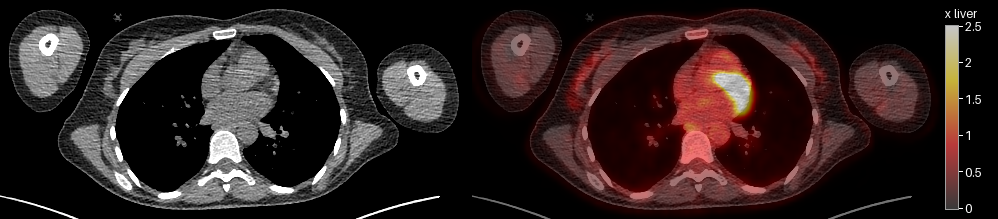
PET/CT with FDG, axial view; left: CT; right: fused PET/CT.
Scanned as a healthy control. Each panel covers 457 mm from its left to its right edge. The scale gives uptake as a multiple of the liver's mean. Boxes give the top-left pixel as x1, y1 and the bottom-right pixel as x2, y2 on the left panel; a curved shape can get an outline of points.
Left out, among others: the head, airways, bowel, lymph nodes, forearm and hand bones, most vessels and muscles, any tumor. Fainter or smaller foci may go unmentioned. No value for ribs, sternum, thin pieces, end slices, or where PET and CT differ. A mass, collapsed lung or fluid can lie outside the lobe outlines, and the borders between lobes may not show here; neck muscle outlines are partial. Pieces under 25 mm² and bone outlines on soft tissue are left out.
The slice passes through the chest.
The lower lobe of the left lung is at x1=245 y1=116 x2=338 y2=185, about 0.2 x liver. Lower lobe of the right lung, x1=116 y1=111 x2=212 y2=192, about 0.2 x liver. Middle lobe of the right lung, x1=116 y1=62 x2=209 y2=127, about 0.2 x liver. Upper lobe of the left lung x1=243 y1=34 x2=339 y2=129: about 0.2 x liver. Upper lobe of the right lung: x1=151 y1=41 x2=229 y2=69. Heart muscle, x1=255 y1=77 x2=263 y2=81, peak above the display maximum of 2.5 x liver. The left atrium is at x1=207 y1=94 x2=264 y2=124, about 0.9 x liver. Right atrium x1=199 y1=63 x2=220 y2=97: about 0.7 x liver. The right ventricle is at x1=236 y1=49 x2=269 y2=76, about 0.9 x liver. Aorta, x1=222 y1=70 x2=248 y2=90 and x1=237 y1=124 x2=258 y2=144, about 1.0 x liver. Left paraspinal muscles, x1=232 y1=180 x2=264 y2=198, about 0.3 x liver. Right paraspinal muscles, x1=190 y1=180 x2=221 y2=198, about 0.3 x liver. Left humerus, x1=407 y1=65 x2=426 y2=85, about 0.2 x liver. Right humerus x1=39 y1=33 x2=58 y2=55: about 0.2 x liver. Right scapula at x1=116 y1=173 x2=130 y2=189. Sternum at x1=213 y1=29 x2=235 y2=38. Vertebrae (parts of two levels), x1=210 y1=131 x2=240 y2=162 and x1=198 y1=171 x2=254 y2=185 and x1=224 y1=185 x2=229 y2=190, about 0.9 x liver. The right ribs are at x1=116 y1=89 x2=127 y2=105 and x1=110 y1=128 x2=115 y2=139 and x1=116 y1=148 x2=121 y2=161 and x1=128 y1=169 x2=141 y2=187 and x1=159 y1=191 x2=180 y2=198. Left ribs at x1=321 y1=69 x2=334 y2=85 and x1=341 y1=111 x2=345 y2=124 and x1=335 y1=138 x2=340 y2=154 and x1=312 y1=168 x2=325 y2=184 and x1=270 y1=185 x2=292 y2=191.